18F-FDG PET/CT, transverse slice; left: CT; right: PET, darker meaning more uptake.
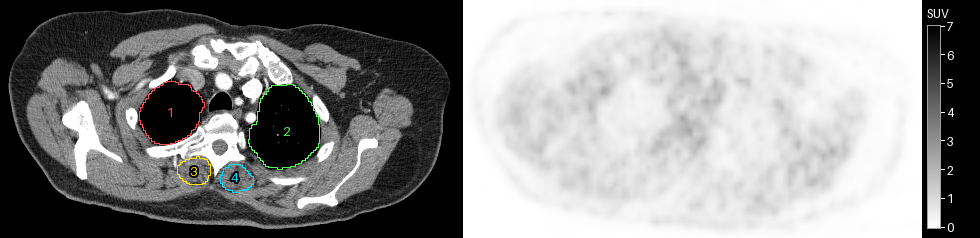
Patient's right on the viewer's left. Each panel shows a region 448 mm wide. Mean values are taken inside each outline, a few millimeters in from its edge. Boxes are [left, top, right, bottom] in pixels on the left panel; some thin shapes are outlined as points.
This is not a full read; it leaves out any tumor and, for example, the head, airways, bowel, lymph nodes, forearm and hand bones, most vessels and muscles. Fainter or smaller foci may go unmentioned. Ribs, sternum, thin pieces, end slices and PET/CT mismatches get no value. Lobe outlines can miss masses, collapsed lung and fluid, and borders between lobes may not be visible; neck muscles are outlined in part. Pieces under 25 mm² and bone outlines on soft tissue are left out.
Thoracic level.
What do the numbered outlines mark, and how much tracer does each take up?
1: right upper lobe, SUVmean 0.4
2: left upper lobe, SUVmean 0.5
3: right deep back muscles, SUVmean 0.9
4: left deep back muscles, SUVmean 0.7
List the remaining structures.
Left clavicle: [239, 57, 259, 75]
Right clavicle: [193, 45, 218, 67]; SUVmean 1.0
Left scapula: outline 372,138 376,140 376,146 362,151 358,166 335,192 335,204 314,202 303,207 298,205 301,198 329,193 355,167 361,140
Right scapula: outline 78,102 88,106 101,146 119,156 120,160 98,151 90,152 86,158 86,178 81,178 76,170 74,149 79,135 63,122 66,111; SUVmean 1.0
Sternum: [208, 39, 258, 60]
Vertebrae (parts of two levels): [206, 114, 236, 127] and outline 232,131 236,133 236,149 242,158 223,164 216,174 205,155 194,153 188,158 182,157 186,148 201,144 205,134; SUVmean 1.3
Right ribs: [149, 65, 175, 86] and [126, 108, 136, 127] and outline 200,128 204,130 201,138 181,152 155,157 146,150 186,140
Left ribs: [268, 51, 291, 83] and [312, 96, 327, 118] and [239, 134, 244, 145] and [319, 142, 333, 160] and [271, 178, 304, 184]